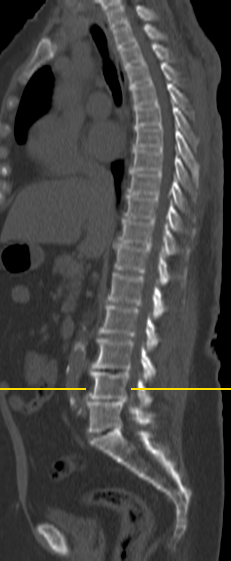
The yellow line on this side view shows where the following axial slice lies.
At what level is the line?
The slice is at L4.
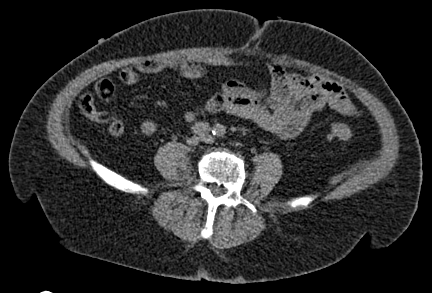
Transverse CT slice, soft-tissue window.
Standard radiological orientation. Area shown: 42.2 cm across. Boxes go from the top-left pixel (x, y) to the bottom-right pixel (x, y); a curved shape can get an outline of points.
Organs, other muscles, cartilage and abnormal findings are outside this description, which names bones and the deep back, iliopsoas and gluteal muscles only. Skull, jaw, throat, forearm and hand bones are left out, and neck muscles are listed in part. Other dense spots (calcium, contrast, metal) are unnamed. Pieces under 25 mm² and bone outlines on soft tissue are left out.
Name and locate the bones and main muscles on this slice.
| Structure | Location |
|---|---|
| L4 | outline (211, 152) (225, 152) (241, 160) (244, 181) (239, 195) (255, 210) (242, 202) (235, 205) (220, 202) (211, 220) (210, 235) (205, 238) (202, 231) (208, 219) (209, 205) (202, 192) (194, 186) (208, 189) (216, 199) (229, 190) (225, 185) (206, 181) (200, 176) (200, 160) |
| left iliac bone | (288, 196) to (313, 207) |
| right iliac bone | outline (89, 159) (147, 191) (137, 193) (108, 184) (92, 168) |
| left paraspinal muscles | (216, 208) to (262, 247) |
| right paraspinal muscles | (152, 196) to (204, 238) |
| left psoas muscle | (252, 154) to (279, 195) |
| right psoas muscle | (157, 142) to (188, 179) |